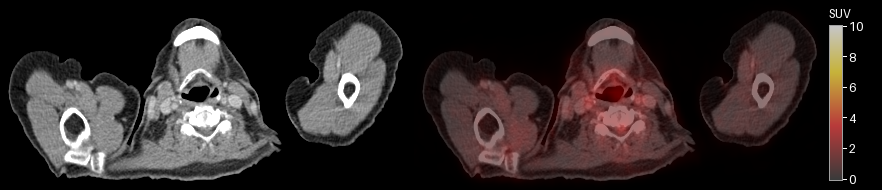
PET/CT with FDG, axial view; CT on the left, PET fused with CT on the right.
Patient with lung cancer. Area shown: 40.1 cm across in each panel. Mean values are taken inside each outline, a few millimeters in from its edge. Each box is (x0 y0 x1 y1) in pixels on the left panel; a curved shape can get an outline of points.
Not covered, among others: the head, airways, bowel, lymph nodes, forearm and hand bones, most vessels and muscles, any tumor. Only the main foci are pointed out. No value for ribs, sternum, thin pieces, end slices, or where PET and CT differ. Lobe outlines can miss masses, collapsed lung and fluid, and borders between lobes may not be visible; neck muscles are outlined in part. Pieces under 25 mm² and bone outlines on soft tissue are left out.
Level of the middle cervical spine.
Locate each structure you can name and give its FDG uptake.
On this slice:
Left paraspinal muscles (part): (217 144 227 153)
Right paraspinal muscles (part): (180 145 195 155)
Right clavicle: (91 153 105 169)
Left humerus: (338 72 359 107); mean SUV 0.8
Right humerus: (60 107 90 150); mean SUV 0.8
Right scapula: (65 146 90 164); mean SUV 1.1
Cervical vertebrae (parts of two levels): (185 107 230 124) and (202 121 230 140) and (182 125 193 130) and (185 131 198 135); mean SUV 1.6